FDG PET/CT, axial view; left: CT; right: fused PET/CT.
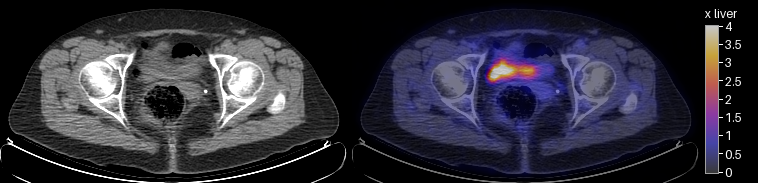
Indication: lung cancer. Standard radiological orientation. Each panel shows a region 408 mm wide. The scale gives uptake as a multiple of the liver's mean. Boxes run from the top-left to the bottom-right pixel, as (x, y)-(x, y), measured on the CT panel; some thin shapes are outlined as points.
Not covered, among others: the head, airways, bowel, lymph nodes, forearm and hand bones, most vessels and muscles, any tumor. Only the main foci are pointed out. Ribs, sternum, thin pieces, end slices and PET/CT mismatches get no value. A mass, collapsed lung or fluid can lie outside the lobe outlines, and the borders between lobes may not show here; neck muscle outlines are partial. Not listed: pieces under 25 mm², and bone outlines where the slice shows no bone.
Pelvic level.
Outlined structures:
Urinary bladder: (146, 48)-(197, 77); peak above 4 times the liver's mean, the top of the scale
Left femoral artery: (224, 40)-(231, 46)
Right femoral artery: (109, 40)-(114, 44)
Left external iliac or femoral vein: (219, 44)-(227, 52)
Right external iliac or femoral vein: (116, 43)-(125, 50)
Left gluteus maximus: outline (294, 106) (301, 108) (300, 120) (280, 133) (199, 154) (191, 150) (191, 143) (195, 140) (278, 115); mean uptake 0.3 times the liver's
Right gluteus maximus: (45, 107)-(155, 152); mean uptake 0.3 times the liver's
Right gluteus medius: (41, 74)-(66, 109); mean uptake 0.3 times the liver's
Right gluteus minimus: (62, 83)-(78, 100)
Left iliopsoas: (231, 39)-(265, 57); mean uptake 0.3 times the liver's
Right iliopsoas: (77, 40)-(110, 55); mean uptake 0.4 times the liver's
Left hip bone around the acetabulum: outline (210, 55) (236, 58) (234, 67) (225, 72) (223, 79) (239, 95) (254, 98) (221, 127) (219, 120) (223, 112) (223, 96) (218, 72) (211, 63); mean uptake 0.4 times the liver's
Right hip bone around the acetabulum: (91, 54)-(132, 123); mean uptake 0.4 times the liver's
Left femur: (228, 60)-(264, 99) and (271, 94)-(284, 111); mean uptake 0.2 times the liver's
Right femur: (79, 60)-(115, 99); mean uptake 0.2 times the liver's
Increased uptake in or close to the urinary bladder lies at (135, 59)-(182, 81); peak above 4 times the liver's mean, the top of the scale.